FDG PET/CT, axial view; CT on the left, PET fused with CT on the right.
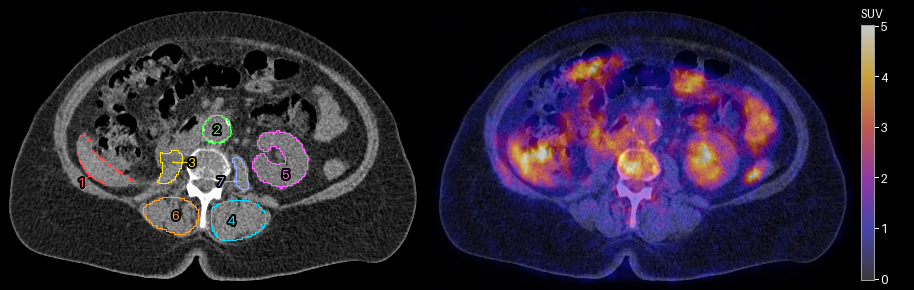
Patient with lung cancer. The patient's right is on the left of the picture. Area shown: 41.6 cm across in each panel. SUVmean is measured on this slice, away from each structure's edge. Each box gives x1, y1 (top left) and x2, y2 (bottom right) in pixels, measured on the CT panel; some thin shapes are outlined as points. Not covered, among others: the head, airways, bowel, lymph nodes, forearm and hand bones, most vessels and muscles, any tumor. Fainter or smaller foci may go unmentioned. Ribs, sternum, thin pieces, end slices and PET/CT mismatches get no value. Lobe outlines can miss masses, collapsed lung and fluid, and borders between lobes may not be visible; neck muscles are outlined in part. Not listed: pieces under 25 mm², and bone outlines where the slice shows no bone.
The slice passes through the abdomen.
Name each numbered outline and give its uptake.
1: liver
2: aorta, SUVmean 2.3
3: right psoas, SUVmean 1.3
4: left deep back muscles, SUVmean 1.0
5: left kidney, SUVmean 2.6
6: right deep back muscles, SUVmean 1.0
7: left psoas, SUVmean 1.2
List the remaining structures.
Inferior vena cava: x1=186 y1=133 x2=201 y2=146
Vertebra: x1=186 y1=149 x2=230 y2=180 and outline 188,184 196,187 202,193 208,193 214,189 219,190 218,199 212,197 205,207 204,226 200,226 202,201 198,196 189,194; SUVmean 3.6
Increased uptake in or close to the left kidney lies at x1=264 y1=145 x2=282 y2=164; peak above SUV 5, the top of the scale.
A focus of increased uptake lies at the edge of the liver, at x1=89 y1=145 x2=120 y2=172; peak above SUV 5, the top of the scale.
There is increased uptake outside the named organs at x1=159 y1=63 x2=168 y2=73 (peak above SUV 5, the top of the scale). Uptake is also increased at x1=318 y1=170 x2=327 y2=180 (peak above SUV 5, the top of the scale).